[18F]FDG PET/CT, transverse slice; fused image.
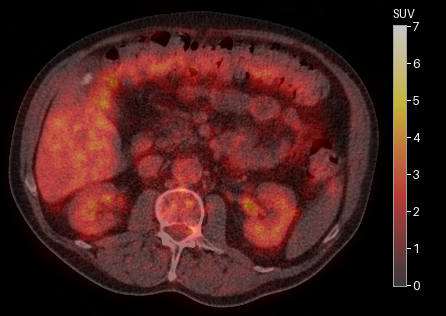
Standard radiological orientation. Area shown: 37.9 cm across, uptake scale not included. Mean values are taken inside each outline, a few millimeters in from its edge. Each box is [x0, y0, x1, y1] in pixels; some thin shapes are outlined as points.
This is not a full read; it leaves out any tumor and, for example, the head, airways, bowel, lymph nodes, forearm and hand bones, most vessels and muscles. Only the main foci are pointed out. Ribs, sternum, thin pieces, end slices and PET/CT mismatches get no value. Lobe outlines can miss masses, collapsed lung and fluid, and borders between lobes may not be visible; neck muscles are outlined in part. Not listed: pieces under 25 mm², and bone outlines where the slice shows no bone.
Abdomen.
[{"structure": "gallbladder", "location": "[82, 59, 118, 116]", "uptake": "SUVmean 2.6"}, {"structure": "left kidney", "location": "[243, 182, 296, 245]", "uptake": "SUVmean 2.6"}, {"structure": "right kidney", "location": "[68, 183, 118, 233]", "uptake": "SUVmean 2.4"}, {"structure": "liver", "location": "[35, 74, 125, 201]", "uptake": "SUVmean 2.5"}, {"structure": "pancreas", "location": "[155, 117, 194, 147]", "uptake": "SUVmean 1.1"}, {"structure": "spleen", "location": "[286, 180, 341, 258]"}, {"structure": "aorta", "location": "[171, 159, 202, 182]", "uptake": "SUVmean 2.1"}, {"structure": "inferior vena cava", "location": "[139, 156, 162, 176]", "uptake": "SUVmean 1.8"}, {"structure": "left deep back muscles", "location": "[180, 253, 250, 292]", "uptake": "SUVmean 0.8"}, {"structure": "right deep back muscles", "location": "[100, 243, 167, 282]", "uptake": "SUVmean 0.7"}, {"structure": "left psoas", "location": "[206, 196, 224, 238]", "uptake": "SUVmean 0.8"}, {"structure": "right psoas", "location": "[129, 191, 151, 232]", "uptake": "SUVmean 0.8"}, {"structure": "vertebra", "location": "outline 175,188 188,189 199,196 202,202 199,232 221,252 204,245 186,245 174,266 174,278 169,279 171,248 163,244 159,234 165,233 175,242 181,242 194,232 185,224 162,225 155,215 155,200 165,191", "uptake": "SUVmean 2.2"}, {"structure": "right ribs", "location": "[26, 182, 34, 192] and [75, 240, 90, 247]"}, {"structure": "left ribs", "location": "[325, 225, 338, 241] and [255, 266, 273, 272]"}]
Increased uptake in or close to the left kidney lies at [245, 202, 249, 206]; peak SUV 4.2 in this picture.